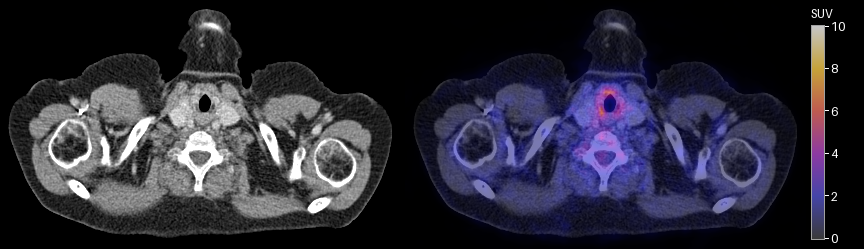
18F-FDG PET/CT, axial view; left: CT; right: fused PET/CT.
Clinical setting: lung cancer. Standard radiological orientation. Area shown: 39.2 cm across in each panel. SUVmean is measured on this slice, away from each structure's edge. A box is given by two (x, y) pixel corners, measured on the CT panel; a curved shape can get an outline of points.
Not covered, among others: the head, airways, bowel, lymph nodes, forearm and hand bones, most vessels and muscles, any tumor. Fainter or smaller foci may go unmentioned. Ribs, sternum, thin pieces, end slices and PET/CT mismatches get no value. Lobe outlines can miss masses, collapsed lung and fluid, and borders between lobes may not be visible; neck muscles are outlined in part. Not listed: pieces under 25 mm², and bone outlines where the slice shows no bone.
Level of the lower cervical spine.
Left thyroid lobe: (222, 103)-(227, 109). Right thyroid lobe at (180, 99)-(189, 115). The left deep back muscles (part) are at (204, 169)-(229, 194), SUVmean 1.5. Right deep back muscles (part) (164, 166)-(189, 191): SUVmean 1.7. The left clavicle is at (261, 125)-(280, 164). The right clavicle is at outline (147, 118) (150, 119) (149, 122) (129, 153) (120, 163) (112, 166) (125, 148) (134, 128). Left humerus (314, 139)-(355, 187): SUVmean 0.6. Right humerus, (49, 119)-(91, 168), SUVmean 0.6. Left scapula (288, 151)-(313, 180) and (309, 197)-(331, 211): SUVmean 1.5. The right scapula is at (67, 179)-(88, 197) and (99, 139)-(112, 167). Cervical vertebrae (parts of two levels) at (190, 132)-(211, 140) and outline (187, 141) (195, 146) (205, 146) (212, 141) (218, 152) (223, 149) (229, 152) (228, 157) (209, 166) (200, 189) (195, 189) (197, 178) (192, 170) (167, 152) (175, 147) (185, 149).
Focal uptake in the lower neck, near the midline, next to the right thyroid lobe, at (192, 102)-(200, 118): peak SUV 6.2 in this picture. A focus of increased uptake lies in the lower neck, near the midline, in front of the spine, at (194, 88)-(211, 99); peak SUV 5.7 in this picture. Focal uptake in the lower neck, left of the midline, in front of the spine, at (209, 103)-(218, 115): peak SUV 4.4 in this picture.